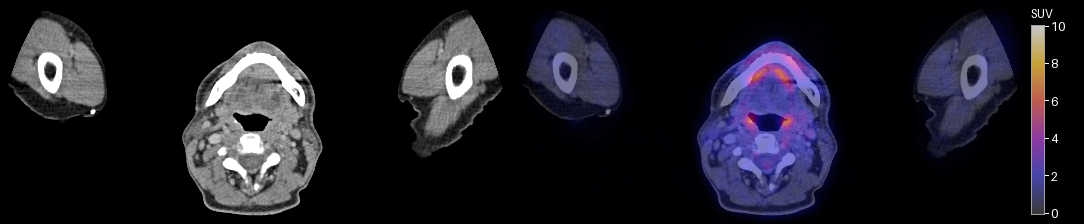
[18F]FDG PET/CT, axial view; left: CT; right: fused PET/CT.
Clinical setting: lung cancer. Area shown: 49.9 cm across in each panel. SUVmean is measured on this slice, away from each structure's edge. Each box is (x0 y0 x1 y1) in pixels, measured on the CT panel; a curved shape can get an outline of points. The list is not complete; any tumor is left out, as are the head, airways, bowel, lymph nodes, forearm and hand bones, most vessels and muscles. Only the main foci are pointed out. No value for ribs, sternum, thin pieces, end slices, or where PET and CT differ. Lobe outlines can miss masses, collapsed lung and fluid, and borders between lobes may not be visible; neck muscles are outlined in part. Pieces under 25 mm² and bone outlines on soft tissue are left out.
Level of the upper cervical spine.
[{"structure": "left humerus", "location": "(446 53 471 99)", "uptake": "SUVmean 0.6"}, {"structure": "right humerus", "location": "(38 51 61 93)", "uptake": "SUVmean 0.8"}, {"structure": "cervical vertebra", "location": "(240 133 259 152) and (219 147 226 154) and (260 156 279 174) and (225 159 246 178)"}]
There is a focus of increased uptake at the level of the upper neck, over 4 cm in front of the spine, near the midline (peak SUV 6.4 in this picture), at (231 62 278 92). Focal uptake at the level of the upper neck, left of the midline, in front of the spine, at (264 114 280 131): peak SUV 6.3 in this picture. There is a focus of increased uptake at the level of the upper neck, right of the midline, in front of the spine (peak SUV 6.1 in this picture), at (227 112 241 132). A focus of increased uptake lies at the level of the upper neck, over 4 cm in front of the spine, at (253 48 289 76); peak SUV 4.9 in this picture. Focal uptake at the level of the upper neck, over 4 cm in front of the spine, at (231 57 240 64): peak SUV 3.6 in this picture.